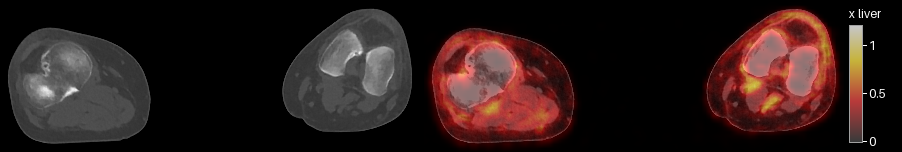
PET/CT with FDG, transverse slice (bone window); CT on the left, PET fused with CT on the right.
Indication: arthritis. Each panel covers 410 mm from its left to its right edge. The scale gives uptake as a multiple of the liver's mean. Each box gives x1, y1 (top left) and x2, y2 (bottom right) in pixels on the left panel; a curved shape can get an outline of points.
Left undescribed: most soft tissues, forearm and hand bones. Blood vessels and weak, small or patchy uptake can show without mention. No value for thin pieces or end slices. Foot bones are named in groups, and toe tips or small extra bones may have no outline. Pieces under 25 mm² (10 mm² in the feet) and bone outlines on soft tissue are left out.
Knee region.
Outlined structures:
- Left femur: x1=320 y1=29 x2=394 y2=95; mean uptake 0.2 times the liver's
- Right tibia: x1=23 y1=43 x2=91 y2=108; mean uptake 0.1 times the liver's